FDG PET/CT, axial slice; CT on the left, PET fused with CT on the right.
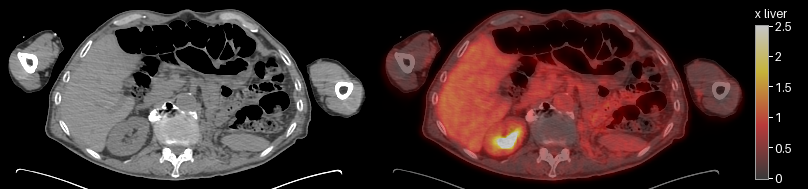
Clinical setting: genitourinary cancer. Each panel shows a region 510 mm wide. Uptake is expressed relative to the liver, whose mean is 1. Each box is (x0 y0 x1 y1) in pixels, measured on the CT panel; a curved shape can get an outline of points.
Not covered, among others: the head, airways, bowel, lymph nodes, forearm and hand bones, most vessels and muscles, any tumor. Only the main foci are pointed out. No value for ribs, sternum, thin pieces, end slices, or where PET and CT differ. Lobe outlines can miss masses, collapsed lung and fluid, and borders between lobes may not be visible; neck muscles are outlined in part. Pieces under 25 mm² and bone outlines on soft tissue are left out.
Abdominal level.
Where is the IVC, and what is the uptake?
At (143 89 170 105); about 0.9 x liver.
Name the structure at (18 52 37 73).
Right humerus, about 0.2 x liver.
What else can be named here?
Vertebrae (parts of two levels): (160 149 170 161) and (185 149 193 161) and (166 153 188 176); about 0.4 x liver
Right paraspinal muscles: (131 155 171 173); about 0.4 x liver
Portal or splenic vein: (161 80 177 86)
Aorta: (175 92 196 110); about 0.8 x liver
Liver: (61 35 146 152) and (160 61 187 71); mean uptake on this slice 1.0 times the whole liver's mean
Left humerus: (335 81 352 99); about 0.2 x liver
Right adrenal: (138 105 148 109)
Stomach with its contents: (174 46 251 88); about 0.3 x liver
Left paraspinal muscles: (182 157 221 174); about 0.3 x liver
Pancreas: (199 80 218 112); about 0.7 x liver
Spleen: (220 133 269 151); about 0.7 x liver
Right kidney: (107 118 148 155); about 1.5 x liver
Right ribs: (80 41 91 56) and (63 72 69 82) and (54 93 60 104) and (60 121 69 134) and (87 150 99 157)
Left ribs: (280 52 289 64) and (296 81 300 89) and (297 100 301 110) and (287 123 295 135) and (261 147 272 155)
Increased uptake in or close to the right kidney lies at (119 131 141 148); peak above the display maximum of 2.5 x liver.